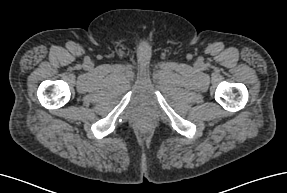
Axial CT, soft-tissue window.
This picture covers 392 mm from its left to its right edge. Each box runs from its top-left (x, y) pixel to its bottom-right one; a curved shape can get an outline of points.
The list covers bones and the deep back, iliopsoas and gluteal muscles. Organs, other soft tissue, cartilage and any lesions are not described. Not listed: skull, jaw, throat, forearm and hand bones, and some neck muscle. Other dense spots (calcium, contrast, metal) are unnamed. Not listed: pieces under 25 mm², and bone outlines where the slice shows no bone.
Pelvic level.
Left inferior pubic (ischiopubic) ramus and ischium: outline (157, 91) (177, 115) (195, 125) (195, 132) (191, 137) (179, 133) (171, 125) (156, 97). Right inferior pubic (ischiopubic) ramus and ischium: outline (129, 92) (128, 102) (118, 115) (111, 131) (104, 136) (97, 137) (92, 131) (92, 125) (115, 109) (123, 96). The left femur is at (215, 81) to (247, 111). Right femur: (37, 80) to (70, 109). Left gluteus maximus at (159, 113) to (258, 167). Right gluteus maximus at (30, 112) to (127, 169). Left iliopsoas at (212, 72) to (222, 84). The right iliopsoas is at (64, 75) to (73, 83).